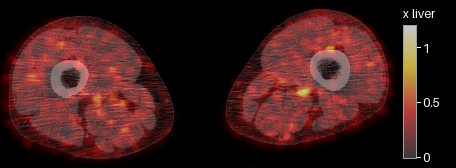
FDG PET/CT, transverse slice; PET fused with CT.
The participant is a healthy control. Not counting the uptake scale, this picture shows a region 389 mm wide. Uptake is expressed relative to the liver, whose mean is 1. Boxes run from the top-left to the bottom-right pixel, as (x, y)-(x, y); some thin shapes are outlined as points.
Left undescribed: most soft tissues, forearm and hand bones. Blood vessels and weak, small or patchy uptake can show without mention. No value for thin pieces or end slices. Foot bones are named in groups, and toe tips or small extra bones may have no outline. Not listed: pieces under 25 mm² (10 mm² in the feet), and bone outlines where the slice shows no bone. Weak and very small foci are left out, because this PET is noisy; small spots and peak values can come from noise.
The slice passes through the thighs.
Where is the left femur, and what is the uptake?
At (310, 49)-(349, 90); about 0.1 x liver.
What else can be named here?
Right femur: (50, 60)-(88, 97); about 0.1 x liver